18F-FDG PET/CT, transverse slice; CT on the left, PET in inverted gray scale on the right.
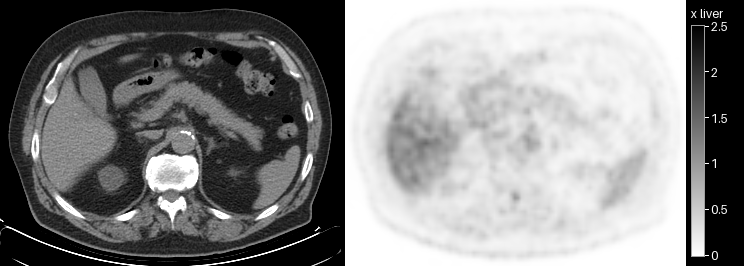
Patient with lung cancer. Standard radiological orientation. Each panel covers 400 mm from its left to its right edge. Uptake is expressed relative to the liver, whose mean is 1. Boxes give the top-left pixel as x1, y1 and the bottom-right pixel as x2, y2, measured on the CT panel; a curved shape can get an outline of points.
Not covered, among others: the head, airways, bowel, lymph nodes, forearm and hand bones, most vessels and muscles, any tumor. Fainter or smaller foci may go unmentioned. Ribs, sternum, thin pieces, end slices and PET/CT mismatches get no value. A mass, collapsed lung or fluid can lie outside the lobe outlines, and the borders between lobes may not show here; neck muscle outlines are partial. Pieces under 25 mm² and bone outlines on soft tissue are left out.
Abdomen.
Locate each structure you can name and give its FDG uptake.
| Structure | Location | Uptake |
|---|---|---|
| left adrenal gland | x1=204 y1=137 x2=216 y2=154 | - |
| gallbladder | x1=79 y1=67 x2=105 y2=114 | mean uptake 0.5 times the liver's |
| left kidney | x1=230 y1=169 x2=238 y2=175 | - |
| right kidney | x1=99 y1=166 x2=123 y2=188 | - |
| liver | x1=41 y1=78 x2=115 y2=191 and x1=120 y1=55 x2=137 y2=61 | mean uptake on this slice 1.0 times the whole liver's mean |
| pancreas | outline 181,82 196,85 203,93 209,93 218,99 222,106 240,119 259,126 264,131 260,139 260,150 254,150 248,140 235,130 224,130 213,123 206,111 186,102 174,101 168,107 155,105 170,83 | mean uptake 0.4 times the liver's |
| spleen | x1=253 y1=146 x2=300 y2=209 | mean uptake 0.7 times the liver's |
| stomach | x1=119 y1=70 x2=178 y2=93 | mean uptake 0.6 times the liver's |
| aorta | x1=171 y1=130 x2=194 y2=154 | mean uptake 0.8 times the liver's |
| inferior vena cava | x1=137 y1=130 x2=161 y2=138 | - |
| portal and splenic vein | x1=139 y1=106 x2=166 y2=120 and x1=225 y1=131 x2=235 y2=137 | - |
| left deep back muscles | x1=177 y1=207 x2=237 y2=238 | mean uptake 0.3 times the liver's |
| right deep back muscles | x1=106 y1=209 x2=167 y2=238 | mean uptake 0.3 times the liver's |
| vertebrae (parts of two levels) | outline 164,155 183,158 191,167 186,168 174,160 165,159 153,171 152,169 148,170 154,160 and x1=157 y1=174 x2=196 y2=189 and x1=180 y1=198 x2=184 y2=206 and x1=161 y1=200 x2=183 y2=221 | - |
| right ribs | x1=45 y1=98 x2=52 y2=103 and x1=31 y1=133 x2=37 y2=157 and x1=55 y1=195 x2=82 y2=217 and x1=116 y1=211 x2=134 y2=220 | - |
| left ribs | x1=305 y1=102 x2=312 y2=120 and x1=302 y1=154 x2=312 y2=178 and x1=256 y1=205 x2=277 y2=219 and x1=212 y1=210 x2=230 y2=218 | - |